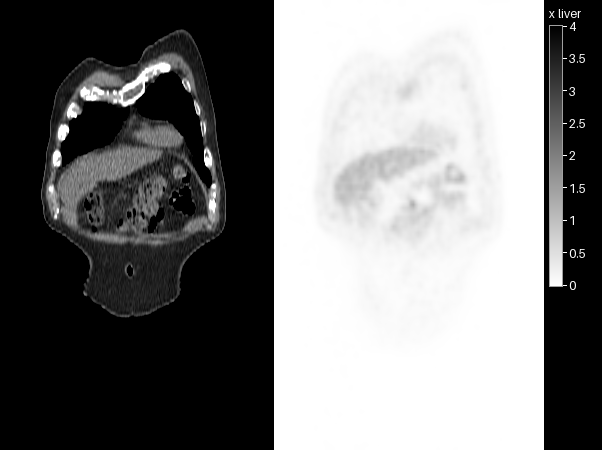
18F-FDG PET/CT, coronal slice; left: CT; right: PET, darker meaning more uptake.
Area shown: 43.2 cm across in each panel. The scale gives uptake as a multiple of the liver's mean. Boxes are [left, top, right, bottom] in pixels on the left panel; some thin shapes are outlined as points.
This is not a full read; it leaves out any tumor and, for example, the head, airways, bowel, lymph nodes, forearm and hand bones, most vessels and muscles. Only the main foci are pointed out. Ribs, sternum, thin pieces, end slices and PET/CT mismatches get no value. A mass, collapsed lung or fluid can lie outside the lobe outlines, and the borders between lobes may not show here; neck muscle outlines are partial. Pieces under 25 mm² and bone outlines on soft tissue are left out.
The plane lies in the front part of the trunk.
Anatomy and uptake:
- Liver: [60, 147, 160, 211]; mean uptake on this slice 0.9 times the whole liver's mean
- Right middle lobe: [62, 109, 128, 161]; mean uptake 0.1 times the liver's
- Left upper lobe: outline 160,75 175,75 182,84 183,90 189,94 192,100 195,115 199,122 199,133 202,137 202,161 211,178 209,186 200,177 194,165 194,153 190,149 181,128 177,124 173,124 169,118 149,118 148,115 143,115 143,112 138,108 137,100 144,96 151,84 156,83; mean uptake 0.1 times the liver's
- Right upper lobe: [86, 103, 112, 108]
- Myocardium: [162, 125, 183, 146]
- Left ventricle: [173, 134, 176, 140]
- Right ventricle: [135, 122, 168, 149]; mean uptake 0.5 times the liver's
- Sternum: [119, 72, 145, 105]
- Right ribs: [67, 106, 70, 115] and [59, 125, 67, 140] and [53, 153, 59, 165]
- Left ribs: [182, 81, 189, 90] and [194, 103, 199, 115] and [200, 122, 205, 133] and [204, 150, 210, 165]